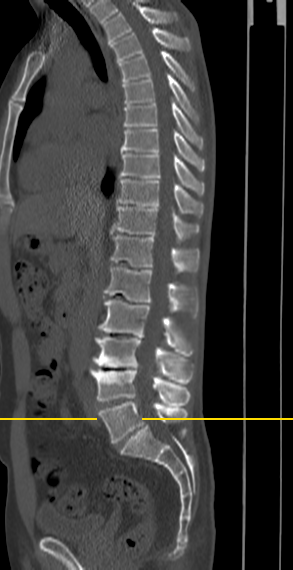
The yellow line on this side view shows where the following axial slice lies.
The slice is at L5.
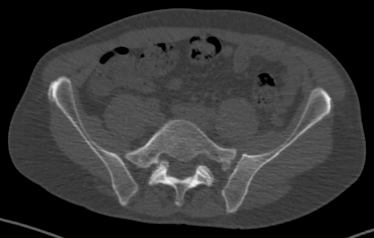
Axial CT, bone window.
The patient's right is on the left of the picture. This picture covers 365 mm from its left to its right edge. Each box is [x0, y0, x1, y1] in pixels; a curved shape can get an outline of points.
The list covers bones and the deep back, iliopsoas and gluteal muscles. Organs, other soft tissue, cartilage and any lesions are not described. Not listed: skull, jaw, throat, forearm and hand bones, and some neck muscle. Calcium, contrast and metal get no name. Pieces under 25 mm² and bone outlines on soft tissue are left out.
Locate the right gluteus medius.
Outline 51,109 60,111 69,121 106,169 107,181 77,164 59,147 48,124.
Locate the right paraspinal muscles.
At [134, 185, 173, 214].
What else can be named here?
L5: [122, 119, 234, 167] and outline 164,169 169,177 180,180 198,170 210,184 198,183 187,188 182,203 176,204 176,190 170,184 153,182
Right gluteus maximus: [97, 186, 109, 194]
Right iliac bone: outline 59,75 70,78 76,111 87,133 97,145 118,154 137,183 138,190 126,205 119,202 111,185 110,172 101,158 88,147 64,112 48,97 50,83
Left iliopsoas muscle: [213, 100, 304, 151]
Left gluteus medius: [254, 120, 330, 188]
Right iliopsoas muscle: [77, 95, 146, 150]
Left gluteus maximus: [250, 186, 289, 204]
Left iliac bone: outline 316,86 329,95 329,113 262,165 253,174 237,210 228,213 222,189 242,154 263,154 281,145 298,125 311,89
Left paraspinal muscles: [187, 189, 220, 216]
Sacrum: [223, 155, 232, 169]